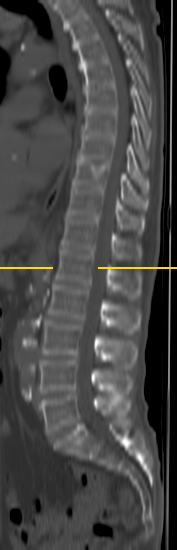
The yellow line on this side view shows where the following axial slice lies.
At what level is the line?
The line crosses the L1 vertebral body.
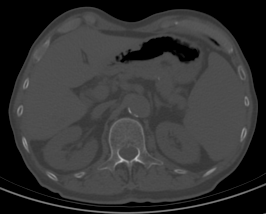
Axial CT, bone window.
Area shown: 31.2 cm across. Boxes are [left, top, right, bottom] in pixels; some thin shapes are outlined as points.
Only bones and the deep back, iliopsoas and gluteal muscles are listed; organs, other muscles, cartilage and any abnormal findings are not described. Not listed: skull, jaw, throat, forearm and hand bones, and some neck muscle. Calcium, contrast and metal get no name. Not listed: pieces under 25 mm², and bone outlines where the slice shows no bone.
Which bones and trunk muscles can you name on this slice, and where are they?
Structures:
- L1 vertebra: [99, 118, 161, 171]
- Left 8th rib: [238, 66, 245, 79]
- Left 9th rib: [244, 96, 248, 105]
- Left 10th rib: [240, 128, 246, 140]
- Left 11th rib: [204, 168, 215, 176]
- Left 12th rib: [174, 169, 186, 173]
- Right 8th rib: [23, 78, 28, 88]
- Right 9th rib: [17, 105, 22, 116]
- Right 10th rib: [22, 137, 28, 151]
- Right 11th rib: [46, 172, 56, 180]
- Right 12th rib: [74, 172, 84, 177]
- Left deep back muscles: [135, 167, 190, 190]
- Right deep back muscles: [68, 170, 125, 192]